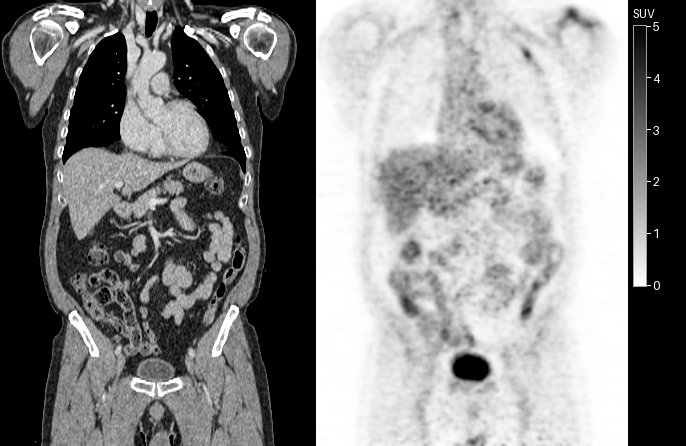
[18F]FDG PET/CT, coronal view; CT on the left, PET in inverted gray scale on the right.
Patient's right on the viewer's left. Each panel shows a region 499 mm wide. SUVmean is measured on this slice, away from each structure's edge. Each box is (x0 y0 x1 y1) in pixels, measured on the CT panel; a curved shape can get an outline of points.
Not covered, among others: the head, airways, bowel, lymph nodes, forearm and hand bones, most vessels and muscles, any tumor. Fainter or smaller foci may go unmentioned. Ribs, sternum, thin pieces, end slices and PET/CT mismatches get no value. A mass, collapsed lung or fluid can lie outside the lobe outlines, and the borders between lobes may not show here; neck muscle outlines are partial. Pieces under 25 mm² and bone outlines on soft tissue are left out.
The plane lies in the middle of the trunk.
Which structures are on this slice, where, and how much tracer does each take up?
[{"structure": "urinary bladder", "location": "(137 358 173 381)", "uptake": "peak above SUV 5, the top of the scale"}, {"structure": "gallbladder", "location": "(88 229 92 233)"}, {"structure": "liver", "location": "(63 146 184 239)", "uptake": "SUVmean 2.3"}, {"structure": "left lower lobe", "location": "outline 226,150 232,150 240,156 245,156 245,160 243,161 243,170 239,161 234,156 225,153"}, {"structure": "right lower lobe", "location": "(93 141 111 145) and (63 157 65 162)"}, {"structure": "right middle lobe", "location": "(63 94 125 156)", "uptake": "SUVmean 0.4"}, {"structure": "left upper lobe", "location": "(171 28 245 155)", "uptake": "SUVmean 0.5"}, {"structure": "right upper lobe", "location": "(75 34 126 96)", "uptake": "SUVmean 0.4"}, {"structure": "pancreas", "location": "outline 164,180 177,180 180,182 182,190 178,194 174,192 169,194 167,190 165,192 160,190 156,198 150,198 147,201 148,207 145,213 142,216 135,216 132,209 133,202 152,187 158,186 161,189", "uptake": "SUVmean 1.8"}, {"structure": "stomach", "location": "(182 161 210 181)", "uptake": "SUVmean 1.7"}, {"structure": "left thyroid lobe", "location": "(158 7 161 16)"}, {"structure": "right thyroid lobe", "location": "(135 4 144 27)"}, {"structure": "myocardium", "location": "outline 174,99 187,99 190,101 205,120 209,131 209,143 201,155 172,155 165,147 157,124 163,127 175,147 183,152 198,150 204,141 202,126 191,111 185,106 172,106 171,108 166,106 169,101", "uptake": "SUVmean 1.6"}, {"structure": "right atrium", "location": "(119 101 157 151)", "uptake": "SUVmean 1.3"}, {"structure": "left ventricle", "location": "(157 107 203 151)", "uptake": "SUVmean 2.0"}, {"structure": "right ventricle", "location": "(149 131 167 155)", "uptake": "SUVmean 1.4"}, {"structure": "aorta", "location": "(133 52 165 119)", "uptake": "SUVmean 1.5"}, {"structure": "left external iliac artery", "location": "(188 347 194 357)"}, {"structure": "right external iliac artery", "location": "(115 345 120 355)"}, {"structure": "left external iliac or femoral vein", "location": "(185 354 193 374)", "uptake": "SUVmean 1.2"}, {"structure": "right external iliac or femoral vein", "location": "(116 354 125 376)"}, {"structure": "right femoral vein", "location": "(113 382 115 387)"}, {"structure": "portal and splenic vein", "location": "(148 199 167 205) and (115 182 121 186)"}, {"structure": "pulmonary artery", "location": "(150 73 168 93)", "uptake": "SUVmean 1.6"}, {"structure": "left gluteus medius", "location": "(235 334 245 357)"}, {"structure": "left gluteus minimus", "location": "(225 324 237 361)", "uptake": "SUVmean 0.8"}, {"structure": "right gluteus minimus", "location": "(72 328 83 355)", "uptake": "SUVmean 0.7"}, {"structure": "left iliopsoas", "location": "(195 313 224 398)", "uptake": "SUVmean 0.8"}, {"structure": "right iliopsoas", "location": "(86 322 114 396)", "uptake": "SUVmean 0.9"}, {"structure": "left ilium", "location": "outline 230,305 237,307 237,314 229,324 225,340 218,355 212,355 214,343 218,338", "uptake": "SUVmean 1.3"}, {"structure": "left pubic bone", "location": "(157 379 181 396)", "uptake": "SUVmean 1.4"}, {"structure": "right ilium", "location": "outline 71,311 76,311 76,314 82,320 96,347 97,355 91,355 82,334 68,318", "uptake": "SUVmean 1.3"}, {"structure": "right pubic bone", "location": "(130 377 154 396)", "uptake": "SUVmean 1.7"}, {"structure": "left clavicle", "location": "(222 7 254 21)", "uptake": "SUVmean 0.9"}, {"structure": "right clavicle", "location": "(49 6 82 18)", "uptake": "SUVmean 0.5"}, {"structure": "left humerus", "location": "(243 21 275 59)", "uptake": "SUVmean 0.6"}, {"structure": "right humerus", "location": "(30 19 62 65)", "uptake": "SUVmean 0.5"}, {"structure": "left scapula", "location": "(257 11 270 23) and (230 22 238 38)", "uptake": "SUVmean 1.7"}, {"structure": "right scapula", "location": "(33 7 49 20) and (65 19 77 33)", "uptake": "SUVmean 0.8"}, {"structure": "right ribs", "location": "(104 30 117 36) and (88 45 93 53) and (76 67 81 76) and (70 88 74 98) and (63 111 69 119) and (61 127 67 138) and (57 146 62 156) and (57 171 62 181) and (58 195 64 201)"}, {"structure": "left ribs", "location": "(183 28 196 38) and (206 45 213 55) and (219 67 224 76) and (228 92 232 100) and (235 112 238 121) and (239 129 243 138) and (244 146 249 156) and (244 172 249 185) and (239 195 246 205)"}]
A focus of increased uptake lies at the level of the lower neck or upper chest, 17 cm left of the midline, next to the left clavicle and the left scapula, at (253 9 258 18); peak SUV 3.9 in this picture. There is a focus of increased uptake in the chest, left of the midline, next to the left upper lobe and a left rib (peak SUV 3.8 in this picture), at (208 54 213 57). A focus of increased uptake lies in the left arm or shoulder, at (270 22 274 25); peak SUV 3.1 in this picture. There is a focus of increased uptake in the right thyroid lobe (peak SUV 2.9 in this picture), at (138 13 140 16).